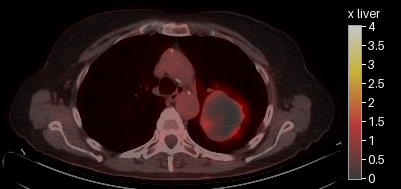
FDG PET/CT, transverse slice; fused image.
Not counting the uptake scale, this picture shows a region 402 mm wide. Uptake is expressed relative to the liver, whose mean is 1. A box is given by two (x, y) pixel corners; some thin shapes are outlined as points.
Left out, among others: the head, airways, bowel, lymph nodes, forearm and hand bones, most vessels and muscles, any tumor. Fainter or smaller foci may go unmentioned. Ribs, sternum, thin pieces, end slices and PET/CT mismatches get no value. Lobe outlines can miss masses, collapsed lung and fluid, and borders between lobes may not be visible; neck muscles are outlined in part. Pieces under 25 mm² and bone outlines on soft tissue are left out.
The slice passes through the chest.
Left lower lobe at (188, 119)-(256, 152). The right lower lobe is at outline (161, 109) (154, 130) (145, 143) (124, 150) (103, 145) (129, 146) (141, 134) (146, 123). Left upper lobe (179, 36)-(266, 126) and (194, 115)-(198, 122): mean uptake 0.2 times the liver's. The right upper lobe is at (78, 35)-(173, 145), mean uptake 0.2 times the liver's. The aorta is at (162, 50)-(193, 81) and (176, 94)-(198, 118), mean uptake 0.7 times the liver's. The left deep back muscles are at (174, 154)-(199, 168), mean uptake 0.4 times the liver's. Right deep back muscles (145, 154)-(166, 168): mean uptake 0.3 times the liver's. The left scapula is at (246, 121)-(292, 160). Right scapula: outline (53, 121) (60, 123) (62, 131) (70, 144) (100, 156) (101, 160) (69, 145) (59, 130) (50, 128) (49, 124). Sternum: (161, 23)-(189, 36). Vertebrae (parts of two levels) at (158, 108)-(183, 130) and outline (160, 132) (181, 132) (182, 140) (192, 147) (197, 155) (193, 156) (184, 151) (172, 153) (161, 150) (145, 158) (143, 155) (146, 150) (159, 141) and (168, 153)-(172, 170). The right ribs are at (115, 28)-(139, 42) and (77, 68)-(87, 87) and (73, 109)-(81, 127) and outline (155, 132) (158, 136) (155, 142) (151, 143) (137, 157) (121, 156) (125, 152) (148, 142) and (87, 139)-(101, 150). Left ribs at (256, 65)-(267, 82) and (263, 106)-(272, 126) and outline (186, 131) (189, 137) (202, 148) (227, 155) (231, 159) (216, 159) (203, 156) (185, 140) (184, 134) and (248, 134)-(261, 148).